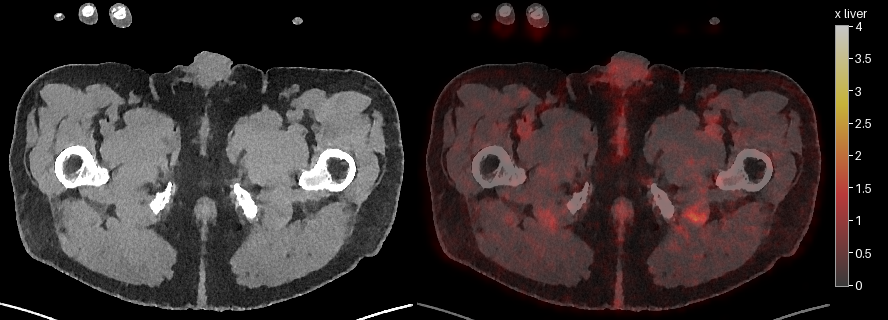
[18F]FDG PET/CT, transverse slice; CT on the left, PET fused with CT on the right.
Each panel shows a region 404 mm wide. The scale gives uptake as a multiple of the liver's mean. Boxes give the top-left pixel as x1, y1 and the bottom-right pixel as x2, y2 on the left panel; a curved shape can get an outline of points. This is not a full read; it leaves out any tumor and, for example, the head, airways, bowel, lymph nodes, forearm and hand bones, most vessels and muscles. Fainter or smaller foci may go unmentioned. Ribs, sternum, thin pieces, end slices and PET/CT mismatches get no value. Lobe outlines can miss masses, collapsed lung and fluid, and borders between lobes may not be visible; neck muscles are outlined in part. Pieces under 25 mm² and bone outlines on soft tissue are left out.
Pelvic level.
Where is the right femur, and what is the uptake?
At x1=54 y1=143 x2=108 y2=187; about 0.1 x liver.
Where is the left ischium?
At x1=233 y1=183 x2=255 y2=216.
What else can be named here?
Left gluteus maximus: x1=235 y1=204 x2=351 y2=285; about 0.3 x liver
Left femur: x1=299 y1=146 x2=355 y2=190; about 0.2 x liver
Right gluteus maximus: x1=55 y1=203 x2=171 y2=282; about 0.3 x liver
Right ischium: x1=152 y1=185 x2=169 y2=211